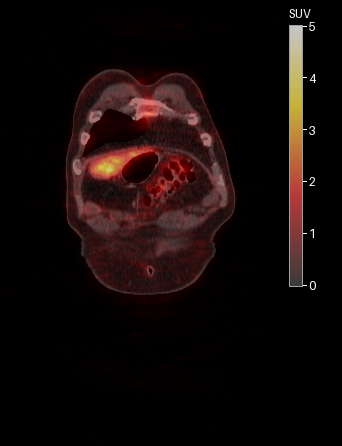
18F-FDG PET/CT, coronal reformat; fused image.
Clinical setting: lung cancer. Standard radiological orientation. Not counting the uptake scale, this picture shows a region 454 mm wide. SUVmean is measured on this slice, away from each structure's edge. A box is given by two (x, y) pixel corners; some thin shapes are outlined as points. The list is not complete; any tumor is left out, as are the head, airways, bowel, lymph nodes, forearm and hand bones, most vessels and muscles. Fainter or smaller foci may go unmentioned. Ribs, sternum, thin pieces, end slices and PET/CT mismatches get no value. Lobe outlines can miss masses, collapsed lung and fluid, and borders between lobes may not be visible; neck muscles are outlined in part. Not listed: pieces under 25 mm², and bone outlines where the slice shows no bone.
The plane lies in the front part of the trunk.
[{"structure": "liver", "location": "(88, 150)-(147, 179)", "uptake": "SUVmean 2.7"}, {"structure": "right middle lobe", "location": "(83, 111)-(143, 155)", "uptake": "SUVmean 0.3"}, {"structure": "stomach", "location": "(120, 152)-(161, 183)", "uptake": "SUVmean 0.5"}, {"structure": "sternum", "location": "(135, 97)-(160, 119)"}]